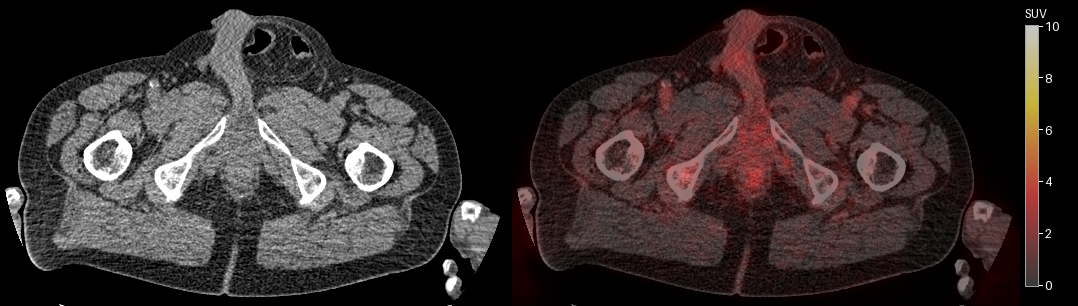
PET/CT with FDG, axial view; left: CT; right: fused PET/CT.
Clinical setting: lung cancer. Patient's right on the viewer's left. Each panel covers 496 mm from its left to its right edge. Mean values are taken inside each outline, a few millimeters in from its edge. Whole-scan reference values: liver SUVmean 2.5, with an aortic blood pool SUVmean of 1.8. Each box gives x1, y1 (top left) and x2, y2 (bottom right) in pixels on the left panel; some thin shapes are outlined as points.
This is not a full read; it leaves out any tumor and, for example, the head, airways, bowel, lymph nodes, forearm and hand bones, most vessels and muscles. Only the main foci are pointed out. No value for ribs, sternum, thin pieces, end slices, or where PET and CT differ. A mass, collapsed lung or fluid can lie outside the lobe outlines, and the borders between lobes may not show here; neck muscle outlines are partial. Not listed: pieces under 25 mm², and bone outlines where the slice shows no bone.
Pelvis.
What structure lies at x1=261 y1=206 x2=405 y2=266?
Left gluteus maximus, SUVmean 0.5.
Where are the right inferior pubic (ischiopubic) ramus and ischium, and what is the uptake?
Outline 222,117 225,117 225,125 220,136 192,160 180,186 180,196 175,201 167,201 156,184 156,169 185,157 212,132; SUVmean 1.7.
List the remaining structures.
Left femur: x1=345 y1=142 x2=393 y2=191; SUVmean 0.7
Left iliopsoas: x1=352 y1=124 x2=370 y2=142; SUVmean 0.6
Right gluteus maximus: x1=66 y1=192 x2=211 y2=263; SUVmean 0.5
Right femur: x1=83 y1=130 x2=131 y2=181; SUVmean 0.9
Right iliopsoas: x1=111 y1=110 x2=136 y2=131; SUVmean 0.9
Left inferior pubic (ischiopubic) ramus and ischium: outline 258,117 295,159 323,174 326,184 311,202 302,204 301,189 292,163 286,156 272,150 262,138; SUVmean 1.0